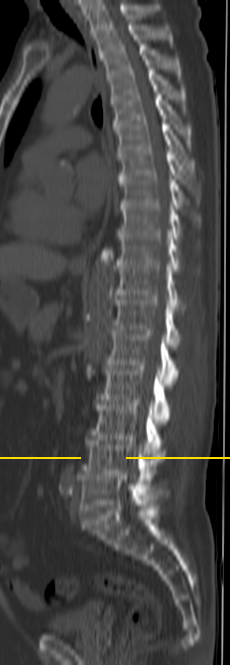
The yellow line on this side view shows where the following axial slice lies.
Level: L4.
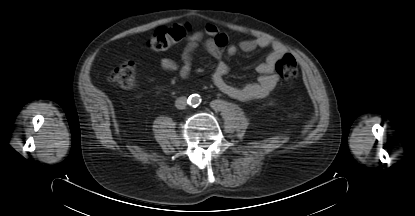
CT, axial slice, soft-tissue window.
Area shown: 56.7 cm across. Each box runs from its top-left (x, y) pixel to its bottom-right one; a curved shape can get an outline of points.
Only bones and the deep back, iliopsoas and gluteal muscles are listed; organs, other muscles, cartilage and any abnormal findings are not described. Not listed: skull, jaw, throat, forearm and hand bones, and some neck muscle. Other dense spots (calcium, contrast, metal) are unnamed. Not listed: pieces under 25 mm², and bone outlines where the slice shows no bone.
| Structure | Location |
|---|---|
| part of L3 | (195, 153) to (203, 167) |
| L4 vertebra | outline (199, 113) (211, 115) (219, 127) (221, 141) (231, 144) (220, 153) (214, 149) (209, 152) (213, 181) (208, 179) (208, 169) (203, 163) (205, 157) (203, 151) (197, 154) (195, 162) (185, 153) (172, 158) (188, 148) (184, 137) (184, 126) (189, 118) |
| left deep back muscles | (214, 150) to (259, 185) |
| right deep back muscles | (158, 164) to (205, 192) |
| left psoas | (213, 101) to (246, 137) |
| right psoas | (155, 117) to (178, 150) |